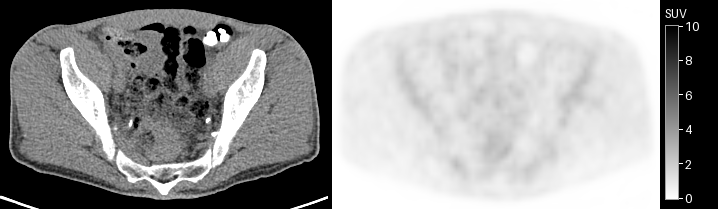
FDG PET/CT, axial slice; CT on the left, PET in inverted gray scale on the right.
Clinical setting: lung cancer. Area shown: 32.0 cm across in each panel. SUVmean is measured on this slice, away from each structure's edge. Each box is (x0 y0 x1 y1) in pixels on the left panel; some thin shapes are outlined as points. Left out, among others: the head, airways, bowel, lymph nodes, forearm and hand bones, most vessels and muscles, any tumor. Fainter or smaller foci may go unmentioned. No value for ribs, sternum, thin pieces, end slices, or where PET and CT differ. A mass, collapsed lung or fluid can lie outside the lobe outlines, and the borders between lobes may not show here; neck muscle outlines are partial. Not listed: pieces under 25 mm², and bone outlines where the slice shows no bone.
Pelvic level.
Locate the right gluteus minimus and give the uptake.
Outline 44,51 52,55 56,78 80,119 57,107 42,87 37,57; SUVmean 0.8.
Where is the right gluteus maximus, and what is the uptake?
At (24 129 123 184); SUVmean 0.6.
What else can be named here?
Sacrum: (117 151 211 193); SUVmean 1.5
Right ilium: outline 63,48 72,48 76,67 101,93 105,123 115,150 111,156 103,149 96,130 69,100 60,64; SUVmean 1.9
Left external iliac artery: (204 66 212 78)
Right external iliac artery: (108 49 121 68)
Left external iliac vein: (204 77 215 96)
Left gluteus medius: (245 51 309 138); SUVmean 0.9
Right iliopsoas: (51 31 110 85); SUVmean 1.1
Left gluteus maximus: outline 302,126 307,126 307,142 298,153 248,165 220,181 210,181 210,174 248,146; SUVmean 0.7
Left ilium: outline 254,50 264,51 267,58 264,86 228,142 221,163 214,166 214,145 217,133 222,129 226,93 245,72; SUVmean 2.0
Right external iliac vein: (113 69 124 91)
Left gluteus minimus: (253 52 283 114); SUVmean 1.2
Left iliopsoas: (211 26 270 85); SUVmean 1.1
Right gluteus medius: outline 21,60 32,65 36,82 47,101 68,122 83,129 89,137 87,141 63,131 45,133 25,127 17,107 13,82 14,68; SUVmean 0.7